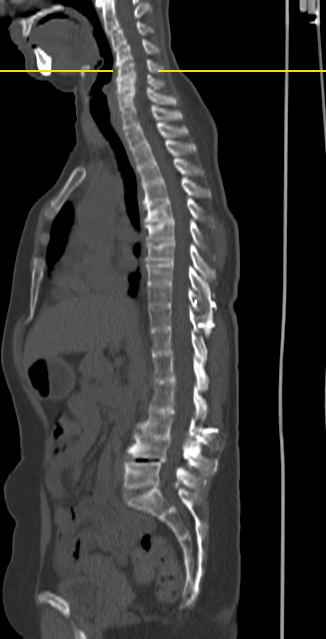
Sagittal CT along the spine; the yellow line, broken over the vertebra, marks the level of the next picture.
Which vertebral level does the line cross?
Level: C5.
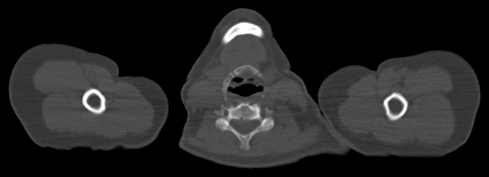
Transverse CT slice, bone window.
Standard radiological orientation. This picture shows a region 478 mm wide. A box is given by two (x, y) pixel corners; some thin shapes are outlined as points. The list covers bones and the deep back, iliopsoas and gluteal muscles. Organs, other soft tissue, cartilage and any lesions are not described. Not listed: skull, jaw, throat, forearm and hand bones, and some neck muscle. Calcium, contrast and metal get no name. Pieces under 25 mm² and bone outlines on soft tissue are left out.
[{"structure": "C5 vertebra", "location": "outline (241, 102) (257, 104) (260, 117) (269, 117) (274, 122) (266, 131) (251, 135) (247, 149) (241, 148) (241, 141) (234, 132) (216, 126) (216, 119) (221, 116) (215, 112) (221, 109) (221, 105) (229, 108) and (265, 109)-(272, 114)"}, {"structure": "left humerus", "location": "(383, 92)-(407, 121)"}, {"structure": "right humerus", "location": "(82, 88)-(106, 115)"}, {"structure": "left deep back muscles (part)", "location": "(255, 135)-(269, 148)"}]